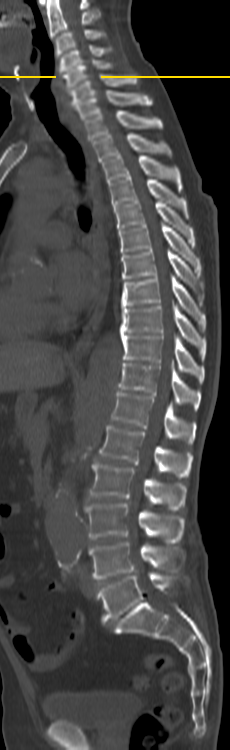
Sagittal CT along the spine; the yellow line, broken over the vertebra, marks the level of the next picture.
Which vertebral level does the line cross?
The line crosses the C5 vertebral body.
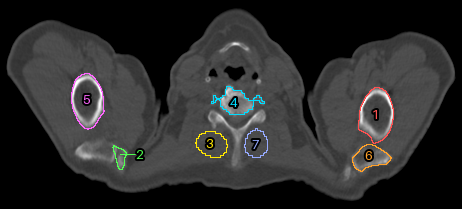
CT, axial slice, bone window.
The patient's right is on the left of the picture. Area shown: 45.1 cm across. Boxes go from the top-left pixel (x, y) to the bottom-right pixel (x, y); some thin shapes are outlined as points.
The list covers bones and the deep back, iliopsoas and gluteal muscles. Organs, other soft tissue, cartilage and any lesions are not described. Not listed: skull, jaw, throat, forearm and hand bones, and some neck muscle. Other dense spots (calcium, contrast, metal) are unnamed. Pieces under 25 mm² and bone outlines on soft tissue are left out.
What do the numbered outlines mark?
1: left humerus
2: right clavicle
3: right deep back muscles (part)
4: C5 vertebra
5: right humerus
6: left scapula
7: left deep back muscles (part)
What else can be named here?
Part of C6: outline (211, 110) (221, 115) (233, 129) (241, 129) (259, 110) (264, 110) (264, 120) (251, 123) (242, 133) (235, 165) (231, 163) (234, 152) (233, 133) (224, 123) (211, 125) (208, 120)
Left clavicle: (344, 166) to (351, 178)
Right scapula: (75, 136) to (114, 161)